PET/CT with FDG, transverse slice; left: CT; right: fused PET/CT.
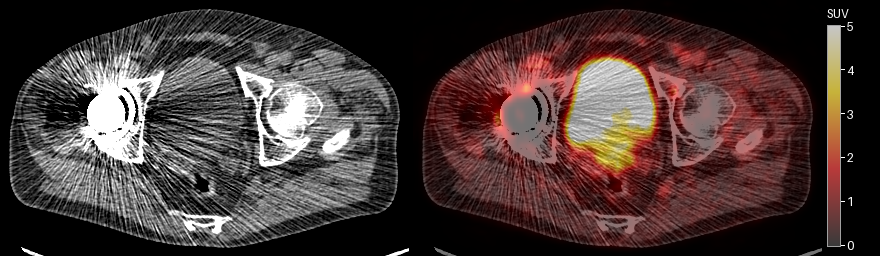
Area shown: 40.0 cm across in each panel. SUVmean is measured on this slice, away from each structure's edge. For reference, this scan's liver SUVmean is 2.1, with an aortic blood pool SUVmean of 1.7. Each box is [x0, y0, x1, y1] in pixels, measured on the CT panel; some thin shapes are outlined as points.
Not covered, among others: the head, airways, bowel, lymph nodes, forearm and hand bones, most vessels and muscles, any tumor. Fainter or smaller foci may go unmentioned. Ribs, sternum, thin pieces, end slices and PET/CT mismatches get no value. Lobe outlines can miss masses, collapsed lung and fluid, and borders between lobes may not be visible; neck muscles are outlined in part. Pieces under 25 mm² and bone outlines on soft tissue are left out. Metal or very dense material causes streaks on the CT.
Pelvis.
[{"structure": "urinary bladder", "location": "[160, 57, 241, 133]", "uptake": "peak above SUV 5, the top of the scale"}, {"structure": "left femoral artery", "location": "[279, 51, 291, 65]"}, {"structure": "right femoral artery", "location": "[115, 56, 126, 67]"}, {"structure": "left femoral vein", "location": "[265, 54, 278, 68]"}, {"structure": "right femoral vein", "location": "[127, 62, 138, 71]"}, {"structure": "left gluteus maximus", "location": "[233, 159, 371, 230]", "uptake": "SUVmean 0.6"}, {"structure": "right gluteus maximus", "location": "[39, 154, 172, 228]", "uptake": "SUVmean 0.5"}, {"structure": "right gluteus medius", "location": "[32, 123, 58, 147]", "uptake": "SUVmean 0.8"}, {"structure": "left iliopsoas", "location": "[290, 60, 325, 81]", "uptake": "SUVmean 0.7"}, {"structure": "right iliopsoas", "location": "[79, 63, 101, 73]"}, {"structure": "left hip bone around the acetabulum", "location": "outline 236,66 271,79 269,95 272,96 263,99 261,110 264,114 268,112 271,121 282,131 301,134 308,139 286,161 259,164 256,108 245,96", "uptake": "SUVmean 0.7"}, {"structure": "right hip bone", "location": "[88, 71, 163, 162]", "uptake": "SUVmean 0.7"}, {"structure": "coccyx or lowest sacrum", "location": "[170, 211, 231, 233]"}, {"structure": "left femur", "location": "[267, 83, 322, 138] and [323, 129, 348, 153]", "uptake": "SUVmean 0.4"}, {"structure": "right femur", "location": "[87, 92, 125, 134]", "uptake": "SUVmean 0.2"}]
There is increased uptake at [201, 142, 214, 151] (peak SUV 4.4 in this picture).